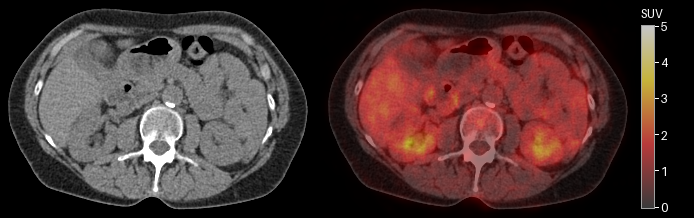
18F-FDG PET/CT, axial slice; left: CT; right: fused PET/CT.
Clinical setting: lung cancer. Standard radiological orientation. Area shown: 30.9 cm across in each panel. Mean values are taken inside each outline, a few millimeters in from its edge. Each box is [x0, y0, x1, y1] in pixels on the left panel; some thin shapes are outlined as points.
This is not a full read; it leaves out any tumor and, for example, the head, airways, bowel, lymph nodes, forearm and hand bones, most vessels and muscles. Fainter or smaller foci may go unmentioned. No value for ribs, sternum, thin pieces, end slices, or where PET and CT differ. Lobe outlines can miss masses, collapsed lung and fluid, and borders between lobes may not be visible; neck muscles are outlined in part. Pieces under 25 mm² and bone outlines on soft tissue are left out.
The slice passes through the abdomen.
[{"structure": "gallbladder", "location": "[72, 45, 102, 75]", "uptake": "mean SUV 1.0"}, {"structure": "left kidney", "location": "[200, 122, 242, 164]", "uptake": "mean SUV 2.2"}, {"structure": "right kidney", "location": "[69, 108, 114, 161]", "uptake": "mean SUV 2.0"}, {"structure": "liver", "location": "[38, 53, 101, 146] and [92, 42, 107, 52] and [118, 39, 131, 46]", "uptake": "mean SUV 1.9"}, {"structure": "pancreas", "location": "[135, 62, 187, 90]", "uptake": "mean SUV 1.2"}, {"structure": "stomach with its contents", "location": "[118, 36, 181, 72]", "uptake": "mean SUV 0.9"}, {"structure": "aorta", "location": "[162, 85, 182, 104]", "uptake": "mean SUV 1.2"}, {"structure": "IVC", "location": "[135, 94, 151, 104]"}, {"structure": "left paraspinal muscles", "location": "[162, 164, 224, 198]", "uptake": "mean SUV 0.7"}, {"structure": "right paraspinal muscles", "location": "[86, 162, 151, 195]", "uptake": "mean SUV 0.8"}, {"structure": "left psoas muscle", "location": "[183, 116, 197, 150]", "uptake": "mean SUV 0.6"}, {"structure": "right psoas muscle", "location": "[117, 119, 136, 147]", "uptake": "mean SUV 1.0"}, {"structure": "vertebra", "location": "outline 154,107 167,107 179,114 182,133 173,142 173,149 191,161 176,155 171,161 165,161 157,174 156,190 155,165 145,160 144,153 129,155 124,160 118,158 143,149 145,141 140,133 140,122 143,114", "uptake": "mean SUV 1.3"}, {"structure": "right ribs", "location": "[35, 81, 42, 93] and [45, 134, 54, 146]"}, {"structure": "left ribs", "location": "[268, 94, 273, 107] and [263, 127, 271, 141]"}]